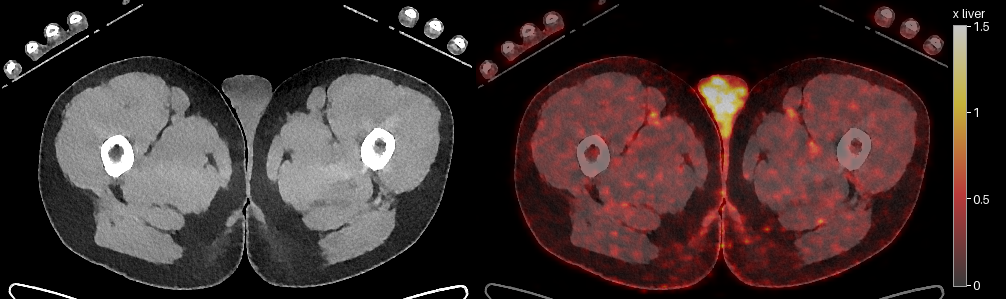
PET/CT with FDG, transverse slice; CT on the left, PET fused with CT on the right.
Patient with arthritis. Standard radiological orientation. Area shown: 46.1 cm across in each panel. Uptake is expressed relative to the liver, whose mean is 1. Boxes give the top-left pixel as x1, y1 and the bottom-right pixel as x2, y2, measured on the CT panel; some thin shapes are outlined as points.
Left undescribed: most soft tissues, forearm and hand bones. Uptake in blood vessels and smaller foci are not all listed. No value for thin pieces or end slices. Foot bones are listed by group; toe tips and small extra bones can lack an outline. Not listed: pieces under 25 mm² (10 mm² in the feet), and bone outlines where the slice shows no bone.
The slice passes through the thighs.
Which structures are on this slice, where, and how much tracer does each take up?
The left gluteus maximus is at x1=329 y1=200 x2=389 y2=254, mean uptake 0.2 times the liver's. Right gluteus maximus, x1=98 y1=202 x2=177 y2=259, mean uptake 0.2 times the liver's. Left femur, x1=362 y1=127 x2=394 y2=169, mean uptake 0.2 times the liver's. Right femur, x1=100 y1=133 x2=133 y2=176, mean uptake 0.2 times the liver's.
An area of increased uptake lies between the thighs, covering x1=224 y1=76 x2=269 y2=136; peak above 1.5 times the liver's mean, the top of the scale.